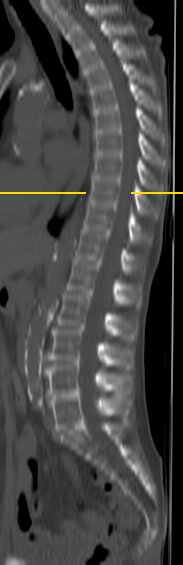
The yellow line on this side view shows where the following axial slice lies.
Level: T10.
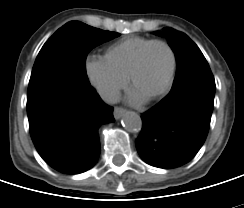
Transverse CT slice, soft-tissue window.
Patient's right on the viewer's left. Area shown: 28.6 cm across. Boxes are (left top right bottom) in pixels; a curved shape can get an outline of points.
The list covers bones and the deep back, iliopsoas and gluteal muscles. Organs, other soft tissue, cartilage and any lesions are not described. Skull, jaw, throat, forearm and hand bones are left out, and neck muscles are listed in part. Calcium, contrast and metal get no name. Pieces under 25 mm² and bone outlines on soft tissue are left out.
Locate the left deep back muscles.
At (124 173 159 187).
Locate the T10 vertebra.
At (94 129 144 178).
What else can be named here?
Right 5th rib: (33 36 47 57)
Left 6th rib: (215 77 220 90)
Left 5th rib: (199 46 210 62)
Right 10th rib: (73 167 98 179)
Left 7th rib: (214 97 218 108)
Left 8th rib: (210 115 215 129)
Part of T9: (117 183 123 191)
Right 7th rib: (21 95 25 108)
Left 10th rib: (133 153 165 173)
Right deep back muscles: (91 175 116 189)
Right 6th rib: (24 72 29 85)
Right 8th rib: (24 118 28 132)
Sternum: (115 23 130 32)
Right 9th rib: (34 152 54 175)
Left 9th rib: (187 147 204 168)